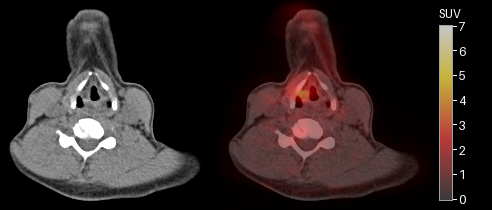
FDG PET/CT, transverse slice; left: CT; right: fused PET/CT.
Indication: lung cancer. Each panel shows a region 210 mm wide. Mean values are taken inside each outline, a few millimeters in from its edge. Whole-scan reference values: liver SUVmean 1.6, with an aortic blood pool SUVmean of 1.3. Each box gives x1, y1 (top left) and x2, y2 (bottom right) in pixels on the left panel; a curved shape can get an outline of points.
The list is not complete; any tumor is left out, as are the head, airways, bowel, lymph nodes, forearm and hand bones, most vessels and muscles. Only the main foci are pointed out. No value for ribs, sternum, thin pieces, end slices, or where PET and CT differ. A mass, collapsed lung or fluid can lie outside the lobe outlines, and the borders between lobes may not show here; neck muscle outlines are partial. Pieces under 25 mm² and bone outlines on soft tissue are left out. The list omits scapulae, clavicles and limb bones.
Level of the middle cervical spine.
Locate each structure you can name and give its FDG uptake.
Anatomy and uptake:
Left deep back muscles (part): x1=91 y1=156 x2=112 y2=176; SUVmean 0.6
Right deep back muscles (part): x1=56 y1=154 x2=75 y2=173; SUVmean 0.7
Cervical vertebrae (parts of two levels): x1=78 y1=119 x2=99 y2=132 and x1=72 y1=125 x2=82 y2=137 and x1=94 y1=128 x2=102 y2=137 and x1=57 y1=132 x2=91 y2=158 and x1=95 y1=138 x2=114 y2=149
There is a focus of increased uptake in the middle of the neck, near the midline, in front of the spine (peak SUV 3.8 in this picture), at x1=71 y1=88 x2=93 y2=99.